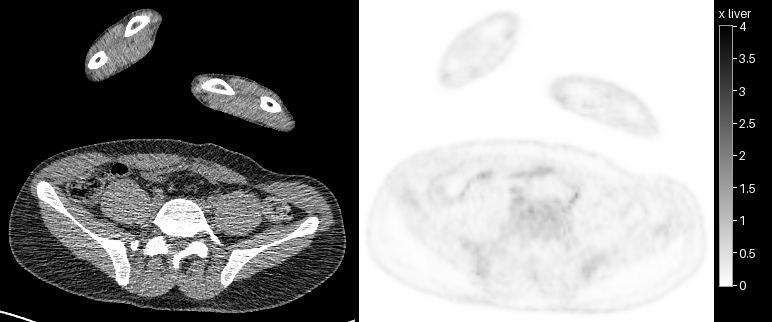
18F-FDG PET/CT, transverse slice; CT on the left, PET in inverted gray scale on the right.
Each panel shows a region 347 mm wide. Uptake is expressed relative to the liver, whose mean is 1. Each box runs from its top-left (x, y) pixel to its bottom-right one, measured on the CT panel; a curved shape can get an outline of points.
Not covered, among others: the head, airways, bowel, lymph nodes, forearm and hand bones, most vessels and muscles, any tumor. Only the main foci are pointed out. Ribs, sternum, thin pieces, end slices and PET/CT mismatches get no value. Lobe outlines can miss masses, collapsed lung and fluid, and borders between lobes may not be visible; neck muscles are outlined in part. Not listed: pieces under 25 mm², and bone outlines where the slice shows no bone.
Pelvic level.
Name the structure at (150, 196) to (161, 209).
Right iliac vein.
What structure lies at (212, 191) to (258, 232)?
Left psoas, mean uptake 0.2 times the liver's.
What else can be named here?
Left ilium: outline (312, 216) (318, 219) (318, 223) (311, 233) (259, 253) (240, 267) (229, 284) (221, 283) (221, 273) (233, 250) (250, 250) (276, 241); mean uptake 0.6 times the liver's
Right iliacus: outline (64, 197) (96, 218) (117, 225) (120, 233) (105, 235) (91, 229) (67, 209) (62, 200); mean uptake 0.2 times the liver's
Right iliac artery: (153, 188) to (163, 196)
Right ilium: outline (40, 181) (48, 183) (66, 209) (95, 233) (123, 243) (129, 265) (129, 279) (125, 285) (118, 283) (106, 250) (65, 214) (38, 197) (36, 185); mean uptake 0.6 times the liver's
Right psoas: (101, 181) to (150, 223); mean uptake 0.2 times the liver's
Left deep back muscles: (182, 261) to (217, 297); mean uptake 0.3 times the liver's
Left iliacus: (239, 225) to (292, 246); mean uptake 0.2 times the liver's
Vertebra: (155, 199) to (218, 243) and (153, 241) to (166, 254) and (173, 242) to (202, 267); mean uptake 0.8 times the liver's
Left iliac artery: (208, 196) to (215, 204)
Left gluteus medius: outline (302, 236) (308, 238) (309, 244) (300, 254) (251, 277) (239, 277) (242, 267) (256, 256); mean uptake 0.2 times the liver's
Left iliac vein: (196, 199) to (211, 212)
Right deep back muscles: (133, 256) to (172, 294); mean uptake 0.3 times the liver's
Right gluteus medius: outline (42, 205) (60, 213) (98, 245) (110, 259) (112, 269) (105, 272) (74, 254) (40, 217); mean uptake 0.2 times the liver's
Sacrum: (131, 241) to (138, 249) and (148, 239) to (157, 244)